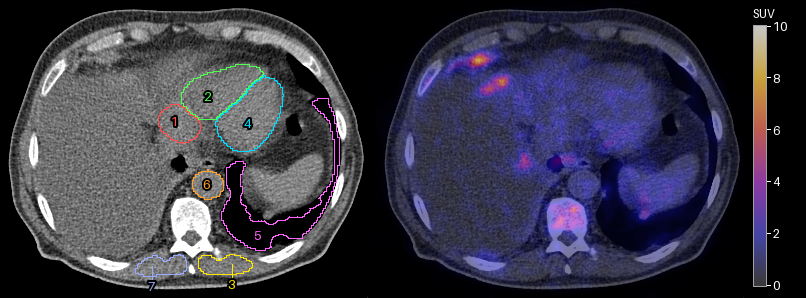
18F-FDG PET/CT, axial slice; left: CT; right: fused PET/CT.
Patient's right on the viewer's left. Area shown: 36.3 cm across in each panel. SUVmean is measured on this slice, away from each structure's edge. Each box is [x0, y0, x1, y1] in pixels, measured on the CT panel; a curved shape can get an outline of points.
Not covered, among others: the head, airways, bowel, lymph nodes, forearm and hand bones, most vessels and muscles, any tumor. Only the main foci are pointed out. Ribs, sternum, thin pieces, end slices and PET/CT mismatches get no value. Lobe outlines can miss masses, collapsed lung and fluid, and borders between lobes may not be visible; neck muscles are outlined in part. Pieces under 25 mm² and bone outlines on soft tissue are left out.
Level of the lung bases and upper abdomen.
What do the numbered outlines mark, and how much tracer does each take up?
1: right atrium, mean SUV 1.4
2: right ventricle, mean SUV 1.2
3: left paraspinal muscles, mean SUV 0.6
4: heart muscle, mean SUV 1.7
5: lower lobe of the left lung, mean SUV 0.6
6: aorta, mean SUV 1.6
7: right paraspinal muscles, mean SUV 0.6
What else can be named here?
Upper lobe of the left lung: outline 289,57 293,57 308,69 328,97 320,97 298,82
Spleen: [250, 155, 322, 191]; mean SUV 1.6
IVC: [160, 135, 186, 150]
Vertebrae (parts of two levels): [170, 198, 220, 259] and [189, 264, 194, 273]; mean SUV 3.3
Right ribs: [41, 61, 63, 94] and [30, 135, 37, 166] and [38, 195, 54, 230] and [90, 257, 129, 270]
Left ribs: [304, 57, 319, 74] and [337, 111, 345, 139] and [330, 175, 342, 208] and [260, 243, 300, 262]
There is a focus of increased uptake in the chest, right of the midline (SUV up to 8.0 here), at [72, 51, 117, 71]. Focal uptake in the chest, right of the midline, at [106, 77, 131, 93]: SUV up to 7.2 here. A focus of increased uptake lies in the chest, right of the midline, at [141, 152, 157, 170]; SUV up to 4.9 here. Focal uptake in the chest, near the midline, at [176, 154, 199, 167]: SUV up to 3.7 here. Focal uptake in the chest, left of the midline, next to the lower lobe of the left lung, at [265, 206, 273, 218]: SUV up to 3.4 here.